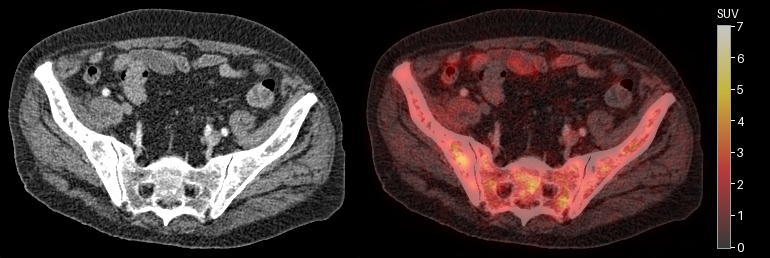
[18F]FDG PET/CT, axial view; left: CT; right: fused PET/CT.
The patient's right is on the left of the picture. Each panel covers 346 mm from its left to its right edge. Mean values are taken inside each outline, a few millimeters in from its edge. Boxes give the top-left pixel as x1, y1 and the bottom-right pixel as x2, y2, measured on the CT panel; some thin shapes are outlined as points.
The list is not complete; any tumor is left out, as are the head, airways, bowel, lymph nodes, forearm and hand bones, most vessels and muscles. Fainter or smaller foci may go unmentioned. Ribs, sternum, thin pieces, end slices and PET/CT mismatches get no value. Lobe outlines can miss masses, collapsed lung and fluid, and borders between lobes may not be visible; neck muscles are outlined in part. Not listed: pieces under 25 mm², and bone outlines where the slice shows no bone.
Pelvic level.
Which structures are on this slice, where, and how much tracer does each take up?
| Structure | Location | Uptake |
|---|---|---|
| left iliac artery | x1=222 y1=128 x2=228 y2=135 | - |
| right iliac artery | x1=101 y1=88 x2=110 y2=95 | - |
| left iliac vein | x1=208 y1=131 x2=221 y2=144 | - |
| right iliac vein | x1=122 y1=102 x2=131 y2=113 | - |
| left deep back muscles | x1=172 y1=218 x2=194 y2=233 | SUVmean 0.7 |
| right deep back muscles | x1=135 y1=213 x2=161 y2=229 | SUVmean 0.6 |
| left gluteus maximus | x1=214 y1=190 x2=307 y2=230 | SUVmean 0.6 |
| right gluteus maximus | outline 43,168 56,173 71,187 113,204 116,220 103,217 54,189 41,175 | SUVmean 0.5 |
| left gluteus medius | outline 326,125 331,131 330,155 318,180 246,193 251,185 271,171 304,156 | SUVmean 0.7 |
| right gluteus medius | outline 28,110 63,147 87,161 96,175 81,178 62,167 38,160 23,127 23,114 | SUVmean 0.7 |
| left gluteus minimus | outline 311,108 318,108 322,123 304,152 273,169 266,169 275,157 297,140 | SUVmean 0.6 |
| right gluteus minimus | outline 37,87 44,93 54,120 79,149 66,144 41,120 35,103 34,90 | SUVmean 0.8 |
| left iliopsoas | outline 295,93 301,93 301,100 287,111 279,126 264,141 246,147 237,140 229,126 229,119 235,111 250,113 257,127 278,113 | SUVmean 0.8 |
| right iliopsoas | x1=65 y1=91 x2=121 y2=129 | SUVmean 1.4 |
| left ilium | outline 308,93 313,94 316,101 308,108 290,146 258,170 217,217 211,217 212,205 228,173 232,156 262,144 280,126 288,111 | SUVmean 2.3 |
| right ilium | outline 45,62 50,64 51,72 77,120 113,141 111,147 116,154 121,184 119,203 112,200 83,147 55,120 45,87 35,76 35,70 | SUVmean 2.4 |
| sacrum | x1=114 y1=142 x2=228 y2=226 | SUVmean 2.7 |